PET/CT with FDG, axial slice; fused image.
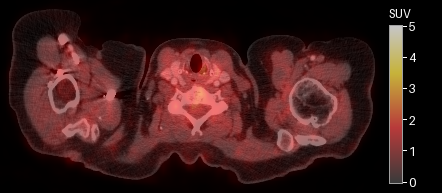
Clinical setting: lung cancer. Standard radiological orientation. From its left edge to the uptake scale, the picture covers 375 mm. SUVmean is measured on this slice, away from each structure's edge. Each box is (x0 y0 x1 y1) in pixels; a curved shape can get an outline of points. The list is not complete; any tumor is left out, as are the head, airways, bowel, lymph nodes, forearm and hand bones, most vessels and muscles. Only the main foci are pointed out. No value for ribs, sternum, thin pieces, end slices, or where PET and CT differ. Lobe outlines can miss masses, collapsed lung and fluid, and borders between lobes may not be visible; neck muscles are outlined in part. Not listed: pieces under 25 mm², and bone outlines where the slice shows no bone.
The slice passes through the lower neck.
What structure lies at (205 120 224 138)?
Left deep back muscles (part), SUVmean 1.1.
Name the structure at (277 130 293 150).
Left clavicle, SUVmean 0.9.
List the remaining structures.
Right humerus: (48 69 79 114); SUVmean 0.9
Left humerus: (289 78 336 127); SUVmean 0.5
Right deep back muscles (part): (163 117 187 136); SUVmean 1.1
Right clavicle: (90 125 98 139)
Cervical vertebrae (parts of two levels): outline 193,86 199,86 209,94 219,91 222,99 218,96 213,99 216,103 225,103 224,110 209,115 199,125 201,133 193,133 193,122 187,116 168,110 180,104 182,99 179,96 173,99 176,90 185,93 and (168 100 179 107); SUVmean 2.0
Left thyroid lobe: (211 64 220 80)
Right scapula: (63 117 89 136); SUVmean 1.1
Left scapula: (292 133 324 145)
Right thyroid lobe: (170 60 182 83)